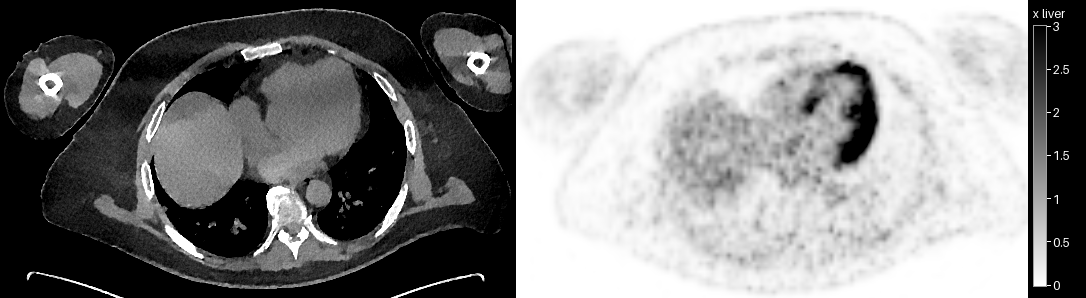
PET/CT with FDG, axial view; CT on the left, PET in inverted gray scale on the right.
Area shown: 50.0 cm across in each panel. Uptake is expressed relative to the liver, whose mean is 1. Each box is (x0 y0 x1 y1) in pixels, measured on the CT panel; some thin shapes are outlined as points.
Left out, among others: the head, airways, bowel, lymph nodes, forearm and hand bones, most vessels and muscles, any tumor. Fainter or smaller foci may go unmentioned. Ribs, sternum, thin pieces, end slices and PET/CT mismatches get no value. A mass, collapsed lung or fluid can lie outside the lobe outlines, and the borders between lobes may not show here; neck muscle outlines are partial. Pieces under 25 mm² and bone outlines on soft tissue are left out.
Lower chest and upper abdomen.
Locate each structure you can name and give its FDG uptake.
On this slice:
Liver: (153 91 243 208); mean uptake on this slice 1.0 times the whole liver's mean
Left lower lobe: (318 129 406 240); mean uptake 0.3 times the liver's
Right lower lobe: (152 171 268 257); mean uptake 0.4 times the liver's
Right middle lobe: (173 60 257 99); mean uptake 0.1 times the liver's
Left upper lobe: outline 370,77 386,92 403,128 385,131 363,147 350,150 367,134 371,125; mean uptake 0.2 times the liver's
Myocardium: outline 329,61 344,62 356,78 360,93 360,121 356,134 344,149 324,155 321,152 345,134 351,121 352,92 348,78 339,69 326,69 313,82 300,111 284,115 284,110 294,100 304,79 323,62; above 3 times the liver's mean, the top of the scale
Left atrium: (260 135 320 178); mean uptake 0.9 times the liver's
Right atrium: (229 98 270 161); mean uptake 0.8 times the liver's
Left ventricle: (281 69 351 152); mean uptake 1.4 times the liver's
Right ventricle: (260 62 320 112); mean uptake 1.0 times the liver's
Aorta: (305 180 331 206); mean uptake 1.0 times the liver's
Left deep back muscles: (300 239 337 260); mean uptake 0.5 times the liver's
Right deep back muscles: (261 244 291 266); mean uptake 0.4 times the liver's
Left humerus: (468 51 490 73); mean uptake 0.2 times the liver's
Right humerus: (38 72 62 94); mean uptake 0.2 times the liver's
Sternum: (241 42 281 59)
Vertebrae (parts of two levels): (281 192 301 205) and (298 221 307 237) and (279 223 291 239) and (290 243 298 257)
Right ribs: (146 104 163 143) and (141 166 154 200) and (256 222 277 253) and outline 167,229 174,230 178,235 187,239 189,243 196,247 196,251 203,258 181,248 167,232
Left ribs: (375 75 396 101) and (405 122 414 155) and outline 405,187 404,202 393,222 379,235 372,238 381,228 389,209 and (306 217 335 244)